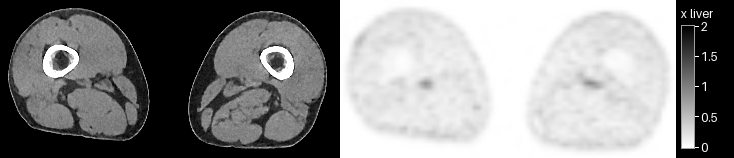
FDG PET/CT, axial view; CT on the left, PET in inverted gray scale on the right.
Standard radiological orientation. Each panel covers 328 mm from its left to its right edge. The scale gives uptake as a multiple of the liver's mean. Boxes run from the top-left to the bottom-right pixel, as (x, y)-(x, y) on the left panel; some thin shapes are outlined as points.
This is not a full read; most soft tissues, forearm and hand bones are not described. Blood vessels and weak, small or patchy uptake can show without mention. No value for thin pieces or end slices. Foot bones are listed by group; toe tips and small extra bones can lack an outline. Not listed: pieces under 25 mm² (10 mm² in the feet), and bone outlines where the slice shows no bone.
The slice passes through the thighs.
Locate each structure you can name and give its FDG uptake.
Outlined structures:
- Left femur: (260, 44)-(294, 79); mean uptake 0.1 times the liver's
- Right femur: (42, 43)-(79, 77); mean uptake 0.1 times the liver's